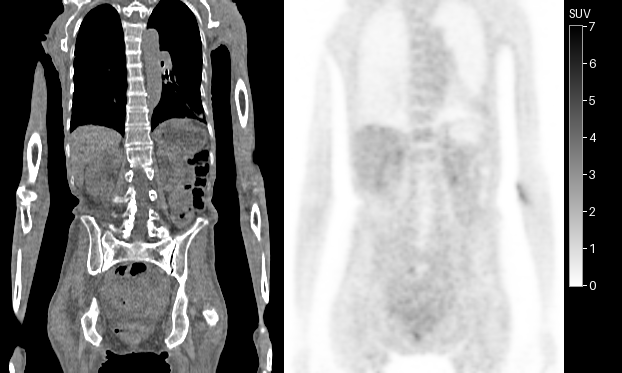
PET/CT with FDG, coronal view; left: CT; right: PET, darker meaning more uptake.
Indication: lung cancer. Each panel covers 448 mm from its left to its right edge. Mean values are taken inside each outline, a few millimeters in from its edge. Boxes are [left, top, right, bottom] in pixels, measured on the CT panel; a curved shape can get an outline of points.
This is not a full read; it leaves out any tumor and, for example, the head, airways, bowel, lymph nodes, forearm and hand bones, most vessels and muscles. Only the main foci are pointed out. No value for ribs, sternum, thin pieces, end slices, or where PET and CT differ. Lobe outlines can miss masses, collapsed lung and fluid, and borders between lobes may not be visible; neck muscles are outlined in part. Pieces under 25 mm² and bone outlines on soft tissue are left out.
The plane lies in the back part of the trunk.
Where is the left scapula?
Outline 199,0 206,0 206,3 209,7 210,18 212,21 217,22 217,25 215,27 208,27 208,9.
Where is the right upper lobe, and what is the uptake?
At [74, 4, 122, 55]; SUVmean 0.3.
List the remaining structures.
Left ilium and ischium: outline 197,217 206,219 206,224 192,236 189,245 185,249 183,291 187,298 187,303 185,304 185,316 188,319 187,331 179,344 168,348 164,339 172,331 172,307 180,286 177,277 171,275 172,253 175,246 174,238 188,231; SUVmean 1.2
Urinary bladder: [109, 307, 140, 323]; peak SUV 2.5 in this picture
Left gluteus medius: [189, 231, 216, 303]; SUVmean 0.7
Right scapula: outline 64,0 77,0 78,6 83,0 89,0 88,3 83,4 82,10 78,10 77,14 66,26 66,51 61,48 61,39 65,36 65,24 72,16 72,11 77,7 74,3 65,3
Left gluteus maximus: [197, 334, 215, 365]; SUVmean 0.9
Right hip bone: [81, 298, 101, 346]; SUVmean 1.0
Left psoas: [160, 193, 165, 211] and [156, 174, 160, 188]
Left humerus: [235, 79, 247, 126]; SUVmean 0.8
Left ribs: [183, 0, 200, 21] and [147, 7, 151, 14] and [199, 28, 204, 46] and [203, 54, 206, 65] and [202, 69, 206, 80] and [200, 84, 204, 96] and [202, 103, 206, 111] and [207, 124, 211, 134] and [210, 154, 212, 160]
Liver: [70, 126, 120, 186]; SUVmean 1.7
Right psoas: [111, 189, 116, 194]
Aorta: [142, 30, 160, 108]; SUVmean 1.5
Right humerus: [27, 131, 40, 183] and [17, 186, 35, 201]; SUVmean 0.7
Right ilium: [81, 216, 102, 275]; SUVmean 1.2
Right ribs: [116, 6, 120, 10] and [74, 19, 80, 35] and [70, 47, 73, 59] and [70, 66, 73, 78] and [70, 82, 73, 93] and [68, 99, 71, 108] and [66, 118, 69, 128] and [65, 144, 68, 155] and [71, 176, 73, 183]
Right gluteus medius: [72, 225, 87, 293]; SUVmean 0.7
Right kidney: [85, 146, 120, 192]; SUVmean 2.0
Right lower lobe: [70, 39, 126, 134]; SUVmean 0.4
Left deep back muscles: [140, 0, 145, 3]
Left femur: [203, 309, 217, 327]; SUVmean 0.8
Vertebrae (parts of 15 levels): [127, 2, 145, 10] and [122, 7, 131, 16] and [139, 9, 146, 18] and [138, 22, 141, 25] and [125, 24, 141, 40] and [125, 39, 140, 51] and [127, 52, 140, 65] and [128, 66, 141, 78] and [128, 79, 143, 93] and [127, 94, 145, 108] and [125, 109, 148, 125] and [125, 127, 151, 145] and [127, 146, 151, 166] and [144, 167, 152, 179] and [125, 171, 132, 181] and [113, 187, 134, 201] and [149, 189, 156, 200] and [123, 202, 135, 222] and [149, 208, 159, 218] and [109, 219, 132, 233] and [147, 221, 167, 237]; SUVmean 1.4
Left upper lobe: [147, 0, 201, 89]; SUVmean 0.3
Sacrum: [101, 231, 173, 273]; SUVmean 1.4
Pulmonary artery: [160, 51, 171, 68]
Left lower lobe: [151, 67, 204, 128] and [160, 45, 165, 50]; SUVmean 0.7
Stomach: [154, 118, 204, 153]; SUVmean 0.8
Right deep back muscles: [118, 0, 131, 5]
Spleen: [183, 120, 192, 125]
Left kidney: outline 158,148 166,148 179,157 181,166 176,181 172,181 172,176 174,175 172,167 174,165 171,159 167,155 158,155; SUVmean 1.8
Right gluteus maximus: [52, 277, 75, 359]; SUVmean 0.7